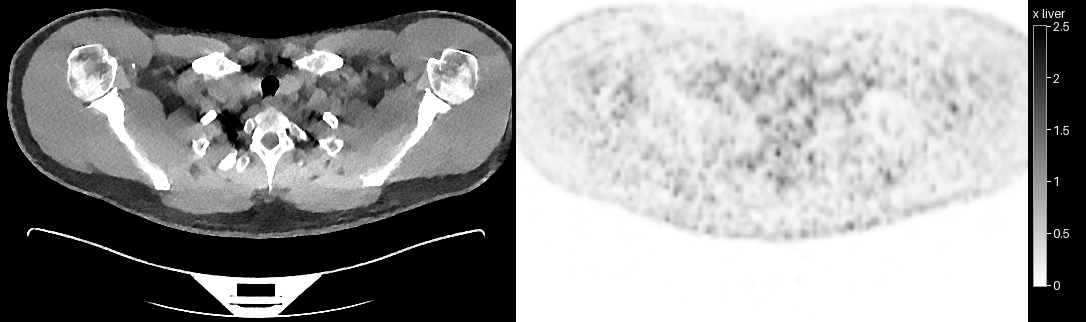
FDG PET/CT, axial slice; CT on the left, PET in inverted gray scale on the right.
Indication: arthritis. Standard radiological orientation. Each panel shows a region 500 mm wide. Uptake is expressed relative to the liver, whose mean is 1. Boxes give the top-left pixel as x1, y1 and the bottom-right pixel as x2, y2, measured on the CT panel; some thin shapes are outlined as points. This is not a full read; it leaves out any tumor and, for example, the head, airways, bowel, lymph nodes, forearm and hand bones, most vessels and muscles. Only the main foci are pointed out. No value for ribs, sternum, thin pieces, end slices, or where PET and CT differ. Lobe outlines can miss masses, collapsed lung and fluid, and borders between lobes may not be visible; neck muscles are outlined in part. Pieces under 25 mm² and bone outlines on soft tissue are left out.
Level of the thoracic inlet.
The right upper lobe is at x1=219 y1=127 x2=237 y2=142. Left thyroid lobe x1=279 y1=77 x2=300 y2=94: mean uptake 1.1 times the liver's. Right thyroid lobe, x1=242 y1=78 x2=261 y2=97, mean uptake 0.7 times the liver's. Left deep back muscles, x1=275 y1=156 x2=305 y2=192, mean uptake 0.4 times the liver's. Right deep back muscles x1=235 y1=156 x2=265 y2=192: mean uptake 0.4 times the liver's. Left clavicle x1=295 y1=50 x2=341 y2=72: mean uptake 0.3 times the liver's. Right clavicle x1=193 y1=53 x2=244 y2=77: mean uptake 0.4 times the liver's. The left humerus is at x1=428 y1=47 x2=476 y2=103, mean uptake 0.4 times the liver's. Right humerus, x1=67 y1=44 x2=117 y2=100, mean uptake 0.4 times the liver's. Left scapula, outline 427,87 447,101 449,109 435,116 432,125 380,185 365,185 367,176 389,164 410,142 418,126 419,107, mean uptake 0.5 times the liver's. Right scapula, outline 112,87 117,89 123,104 126,135 140,157 162,173 168,184 166,189 156,188 113,131 106,116 90,106 90,101, mean uptake 0.5 times the liver's. Vertebrae (parts of three levels), x1=264 y1=110 x2=287 y2=123 and x1=250 y1=118 x2=291 y2=177 and x1=236 y1=155 x2=249 y2=171 and x1=296 y1=159 x2=303 y2=168, mean uptake 0.7 times the liver's. The right ribs are at x1=201 y1=110 x2=216 y2=124 and x1=245 y1=121 x2=252 y2=129 and x1=192 y1=139 x2=208 y2=155 and x1=216 y1=153 x2=237 y2=169. Left ribs: x1=323 y1=113 x2=337 y2=127 and x1=288 y1=123 x2=304 y2=137 and x1=320 y1=139 x2=342 y2=155.